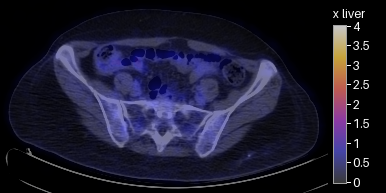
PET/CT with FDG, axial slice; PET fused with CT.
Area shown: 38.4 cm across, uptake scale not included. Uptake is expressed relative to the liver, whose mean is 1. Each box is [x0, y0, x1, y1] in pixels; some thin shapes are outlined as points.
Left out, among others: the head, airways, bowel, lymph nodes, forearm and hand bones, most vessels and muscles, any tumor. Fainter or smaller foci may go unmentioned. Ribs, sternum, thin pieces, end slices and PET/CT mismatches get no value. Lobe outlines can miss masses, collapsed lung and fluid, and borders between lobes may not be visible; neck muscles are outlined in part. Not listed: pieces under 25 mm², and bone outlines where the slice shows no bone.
Pelvic level.
On this slice:
Right iliac artery: [134, 81, 137, 86]
Left iliac vein: [195, 96, 204, 105]
Right iliac vein: [131, 87, 139, 95]
Left paraspinal muscles: [165, 142, 190, 156]; about 0.3 x liver
Right paraspinal muscles: [131, 138, 155, 154]; about 0.3 x liver
Left gluteus maximus: [218, 127, 247, 150]
Right gluteus maximus: [77, 111, 107, 140]; about 0.2 x liver
Left gluteus medius: outline 273,83 278,85 278,94 272,108 224,135 223,131 234,113; about 0.3 x liver
Right gluteus medius: outline 57,68 69,74 89,95 102,114 102,122 65,93 56,75; about 0.4 x liver
Left psoas muscle: [197, 79, 217, 100]; about 0.4 x liver
Left iliacus muscle: outline 251,84 241,96 229,105 223,108 215,107 216,103 224,99 231,92 243,89
Right iliopsoas muscle: [87, 73, 135, 97]; about 0.4 x liver
Left iliac bone: outline 263,61 272,63 275,73 257,93 230,113 213,149 205,156 200,156 195,149 196,144 211,113 227,109 244,95 257,79; about 0.5 x liver
Right iliac bone: outline 63,45 71,46 78,70 99,93 121,102 121,114 127,133 127,140 122,146 113,141 102,109 93,93 56,57; about 0.5 x liver
Sacrum: [121, 100, 210, 151]; about 0.5 x liver